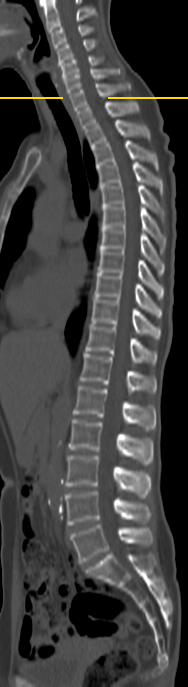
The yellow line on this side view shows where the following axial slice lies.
The line crosses the C7 vertebral body.
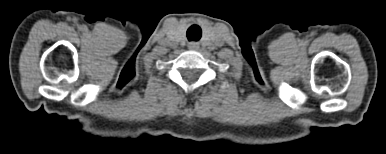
Transverse CT slice, soft-tissue window.
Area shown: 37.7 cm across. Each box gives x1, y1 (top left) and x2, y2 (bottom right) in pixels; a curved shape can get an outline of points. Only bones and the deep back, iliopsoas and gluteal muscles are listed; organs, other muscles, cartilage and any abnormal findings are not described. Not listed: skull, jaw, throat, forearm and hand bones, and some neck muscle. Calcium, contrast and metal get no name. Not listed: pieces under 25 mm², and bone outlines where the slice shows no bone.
| Structure | Location |
|---|---|
| C7 vertebra | outline 185,51 194,51 204,59 226,63 228,67 222,72 210,61 208,67 214,71 214,78 185,92 169,76 173,62 166,67 156,67 158,60 169,62 |
| left clavicle | x1=278 y1=82 x2=306 y2=107 |
| right clavicle | x1=72 y1=85 x2=100 y2=104 |
| left humerus | x1=310 y1=51 x2=350 y2=95 |
| right humerus | x1=40 y1=40 x2=78 y2=84 |
| left scapula | x1=321 y1=95 x2=345 y2=111 |
| right scapula | x1=39 y1=82 x2=72 y2=100 |
| left deep back muscles (part) | x1=195 y1=89 x2=218 y2=113 |
| right deep back muscles (part) | x1=158 y1=85 x2=181 y2=110 |